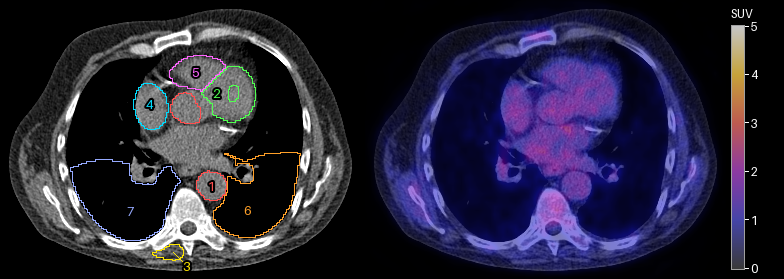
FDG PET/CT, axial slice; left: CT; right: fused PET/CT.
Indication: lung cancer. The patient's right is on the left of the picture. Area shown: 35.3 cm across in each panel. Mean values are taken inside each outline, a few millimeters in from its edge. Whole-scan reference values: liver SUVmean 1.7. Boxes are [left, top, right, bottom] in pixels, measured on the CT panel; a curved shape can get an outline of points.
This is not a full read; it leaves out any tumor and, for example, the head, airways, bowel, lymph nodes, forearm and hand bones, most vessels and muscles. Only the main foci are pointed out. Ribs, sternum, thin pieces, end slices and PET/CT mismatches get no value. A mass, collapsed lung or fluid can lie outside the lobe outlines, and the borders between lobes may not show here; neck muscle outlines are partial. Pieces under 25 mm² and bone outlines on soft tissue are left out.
Chest.
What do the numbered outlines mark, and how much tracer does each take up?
1: aorta, SUVmean 1.6, similar to the liver
2: myocardium, SUVmean 1.4, below the liver
3: right deep back muscles, SUVmean 0.8
4: right atrium, SUVmean 1.6, similar to the liver
5: right ventricle, SUVmean 1.3, below the liver
6: left lower lobe, SUVmean 0.5, well below the liver
7: right lower lobe, SUVmean 0.5, well below the liver
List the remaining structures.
Right middle lobe: [67, 58, 159, 165]; SUVmean 0.5, well below the liver
Left upper lobe: [226, 44, 302, 160]; SUVmean 0.4, well below the liver
Left atrium: [161, 123, 223, 163]; SUVmean 1.6, similar to the liver
Left ventricle: [201, 98, 211, 114] and [229, 86, 237, 100]
Left deep back muscles: [195, 244, 226, 260]; SUVmean 0.8
Left scapula: [304, 160, 330, 205]
Right scapula: [43, 186, 78, 232]
Sternum: [153, 30, 191, 52]
Vertebrae (parts of two levels): outline 181,189 191,190 199,196 205,210 202,228 222,243 222,249 213,248 202,239 180,240 179,237 162,248 153,248 173,229 173,200 and [183, 241, 192, 254]; SUVmean 1.6
Right ribs: [66, 95, 78, 122] and [58, 135, 63, 151] and [59, 164, 66, 180] and [69, 190, 82, 217] and outline 167,217 171,227 153,245 143,248 121,248 110,245 103,239 105,235 126,243 149,240 164,227
Left ribs: [259, 43, 291, 69] and [303, 109, 309, 132] and [301, 150, 308, 172] and [292, 192, 300, 217] and [205, 217, 227, 243] and [232, 236, 271, 249]